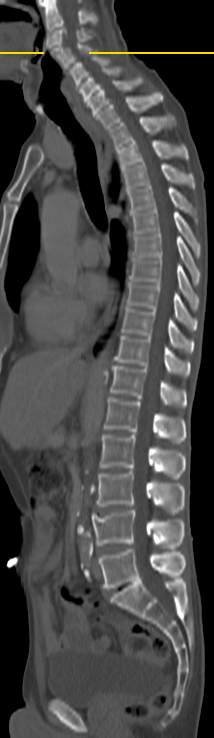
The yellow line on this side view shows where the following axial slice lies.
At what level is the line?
The slice is at C4.
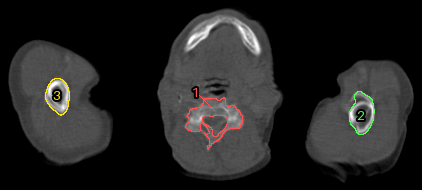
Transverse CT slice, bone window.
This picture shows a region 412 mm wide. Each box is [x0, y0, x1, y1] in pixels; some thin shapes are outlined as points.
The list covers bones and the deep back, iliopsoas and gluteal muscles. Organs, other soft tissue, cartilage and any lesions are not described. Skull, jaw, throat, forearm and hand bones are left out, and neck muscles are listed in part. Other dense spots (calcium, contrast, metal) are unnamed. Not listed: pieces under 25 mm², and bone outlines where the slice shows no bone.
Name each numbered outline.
1: C4 vertebra
2: left humerus
3: right humerus